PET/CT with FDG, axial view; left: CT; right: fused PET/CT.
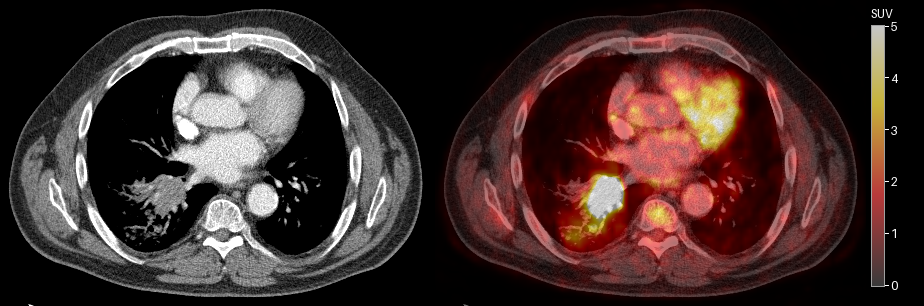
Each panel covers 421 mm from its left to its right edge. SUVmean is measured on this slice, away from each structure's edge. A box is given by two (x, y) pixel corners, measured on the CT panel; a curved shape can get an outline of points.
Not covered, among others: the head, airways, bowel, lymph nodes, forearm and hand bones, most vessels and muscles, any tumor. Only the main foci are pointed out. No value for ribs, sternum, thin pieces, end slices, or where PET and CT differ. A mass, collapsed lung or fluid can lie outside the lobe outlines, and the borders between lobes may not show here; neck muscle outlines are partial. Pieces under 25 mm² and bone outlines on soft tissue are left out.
The slice passes through the chest.
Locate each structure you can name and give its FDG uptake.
Outlined structures:
Left lower lobe: (257, 159)-(345, 255) and (268, 159)-(288, 183); SUVmean 0.8
Right lower lobe: (89, 159)-(154, 240) and (190, 185)-(209, 223); SUVmean 0.6
Right middle lobe: (88, 57)-(198, 168); SUVmean 0.5
Left upper lobe: (294, 65)-(345, 168) and (275, 155)-(292, 159); SUVmean 0.6
Right upper lobe: outline (172, 57) (182, 58) (145, 75) (126, 78) (132, 71) (151, 60)
Myocardium: (243, 77)-(305, 145); SUVmean 3.6
Left atrium: (197, 129)-(262, 179); SUVmean 1.6
Right atrium: (171, 80)-(196, 133); SUVmean 1.6
Left ventricle: (268, 96)-(287, 122)
Right ventricle: (203, 62)-(270, 101); SUVmean 1.7
Aorta: (194, 96)-(239, 127) and (246, 183)-(276, 216); SUVmean 1.7
Left deep back muscles: (229, 249)-(270, 276); SUVmean 0.8
Right deep back muscles: (174, 248)-(219, 276); SUVmean 0.8
Left scapula: (367, 178)-(385, 226)
Right scapula: outline (50, 180) (53, 180) (59, 187) (65, 209) (76, 228) (69, 224) (61, 211) (52, 203) (49, 193); SUVmean 1.0
Sternum: (192, 35)-(231, 52)
Vertebra: (206, 200)-(242, 232) and (203, 239)-(242, 256); SUVmean 2.6
Right ribs: (106, 57)-(136, 87) and (78, 103)-(91, 138) and (77, 156)-(87, 187) and outline (89, 208) (101, 217) (123, 253) (144, 262) (140, 264) (131, 261) (112, 248) (95, 228) (89, 216)
Left ribs: (294, 48)-(315, 71) and (332, 83)-(347, 127) and (351, 148)-(361, 185) and outline (354, 202) (355, 208) (344, 233) (330, 250) (320, 256) (334, 241) (332, 233) (343, 212) and (243, 228)-(271, 257)
Increased uptake in the chest, right of the midline, next to the right lower lobe covers (147, 173)-(189, 232) (peak above SUV 5, the top of the scale). There is a focus of increased uptake in the chest, right of the midline (peak SUV 3.2 in this picture), at (133, 230)-(144, 240).